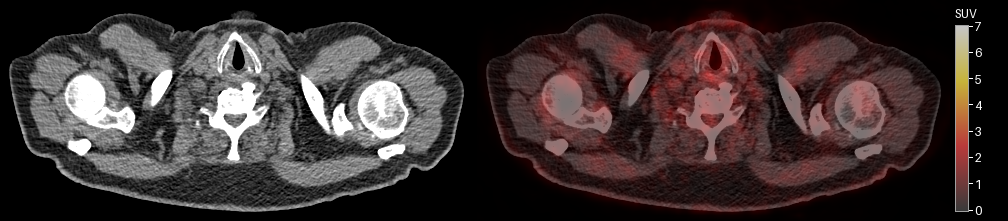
18F-FDG PET/CT, axial view; left: CT; right: fused PET/CT.
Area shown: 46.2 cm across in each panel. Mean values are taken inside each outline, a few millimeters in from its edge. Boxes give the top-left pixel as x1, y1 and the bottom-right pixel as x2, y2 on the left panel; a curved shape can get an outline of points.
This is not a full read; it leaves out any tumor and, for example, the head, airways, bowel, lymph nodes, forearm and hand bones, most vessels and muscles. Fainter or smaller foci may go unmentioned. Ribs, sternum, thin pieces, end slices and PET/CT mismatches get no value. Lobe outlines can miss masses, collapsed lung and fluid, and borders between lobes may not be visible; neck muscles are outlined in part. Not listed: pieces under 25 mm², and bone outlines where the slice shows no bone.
Level of the lower cervical spine.
On this slice:
- Right thyroid lobe: x1=209 y1=56 x2=215 y2=69
- Left deep back muscles (part): x1=241 y1=125 x2=271 y2=157; SUVmean 0.8
- Right deep back muscles (part): x1=197 y1=128 x2=226 y2=157; SUVmean 0.6
- Left clavicle: outline 302,76 320,95 332,132 318,121 312,111 302,86; SUVmean 0.4
- Right clavicle: x1=151 y1=70 x2=171 y2=105; SUVmean 0.5
- Left humerus: x1=358 y1=81 x2=408 y2=138; SUVmean 0.7
- Right humerus: x1=65 y1=74 x2=105 y2=120; SUVmean 0.6
- Left scapula: x1=331 y1=104 x2=369 y2=137 and x1=378 y1=144 x2=404 y2=158; SUVmean 0.6
- Right scapula: x1=83 y1=106 x2=134 y2=132 and x1=68 y1=139 x2=90 y2=154; SUVmean 0.7
- Cervical vertebrae (parts of two levels): x1=220 y1=84 x2=260 y2=101 and outline 218,96 232,102 254,101 252,111 266,107 262,117 249,124 237,138 237,160 227,157 232,149 231,136 222,127 212,126 209,116 200,110 203,107 216,111; SUVmean 0.8